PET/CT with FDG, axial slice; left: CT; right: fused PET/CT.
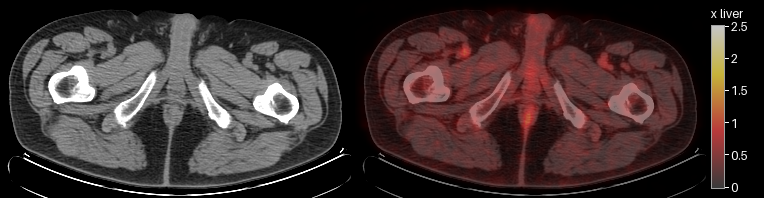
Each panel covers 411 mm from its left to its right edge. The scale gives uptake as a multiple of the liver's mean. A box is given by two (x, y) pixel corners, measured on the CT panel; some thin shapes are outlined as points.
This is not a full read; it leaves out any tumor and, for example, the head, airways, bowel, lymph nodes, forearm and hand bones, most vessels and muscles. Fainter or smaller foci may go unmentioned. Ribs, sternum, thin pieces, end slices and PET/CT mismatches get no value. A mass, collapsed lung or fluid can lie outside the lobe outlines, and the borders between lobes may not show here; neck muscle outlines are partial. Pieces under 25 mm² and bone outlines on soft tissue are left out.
The slice passes through the pelvis.
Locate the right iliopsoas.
At (83, 62)-(92, 72).
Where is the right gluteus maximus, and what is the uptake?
At (46, 116)-(143, 167); mean uptake 0.3 times the liver's.
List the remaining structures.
Left femur: (254, 83)-(298, 122); mean uptake 0.3 times the liver's
Right femur: (48, 66)-(94, 103); mean uptake 0.4 times the liver's
Left gluteus maximus: (193, 131)-(294, 173); mean uptake 0.2 times the liver's
Left inferior pubic (ischiopubic) ramus and ischium: outline (200, 82) (212, 99) (228, 114) (229, 122) (224, 128) (210, 117) (197, 87); mean uptake 0.3 times the liver's
Right inferior pubic (ischiopubic) ramus and ischium: outline (153, 72) (155, 81) (138, 110) (125, 125) (118, 123) (114, 112) (116, 107) (134, 96); mean uptake 0.4 times the liver's